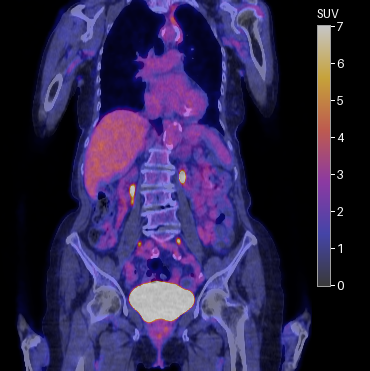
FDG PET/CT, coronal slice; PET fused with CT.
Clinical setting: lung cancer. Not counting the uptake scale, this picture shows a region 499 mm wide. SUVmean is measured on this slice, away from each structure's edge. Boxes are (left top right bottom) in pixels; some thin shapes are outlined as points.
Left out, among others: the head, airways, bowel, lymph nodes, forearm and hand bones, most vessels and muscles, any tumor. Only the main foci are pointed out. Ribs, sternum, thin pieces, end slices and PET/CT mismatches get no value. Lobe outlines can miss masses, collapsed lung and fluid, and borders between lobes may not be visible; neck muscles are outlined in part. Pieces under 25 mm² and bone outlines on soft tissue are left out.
The plane lies in the middle of the trunk.
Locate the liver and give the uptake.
At (84 111 148 199); SUVmean 3.4.
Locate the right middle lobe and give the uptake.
At (100 72 144 92); SUVmean 0.7.
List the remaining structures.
Vertebrae (parts of six levels): (149 0 167 11) and (145 149 173 168) and (141 171 173 185) and (141 188 174 208) and (141 206 179 228) and (144 229 178 242); SUVmean 1.8
Right scapula: outline 76,5 82,5 81,13 85,18 93,18 102,9 93,23 91,36 87,41 82,41 81,39 82,33 87,29 86,21 83,18 75,17 71,13; SUVmean 1.1
Right iliac vein: (141 239 153 250) and (124 264 128 268)
Right iliac artery: (151 250 157 256) and (127 257 131 263)
Right femur: (86 290 120 326) and (75 355 82 370); SUVmean 0.6
Right upper lobe: (100 0 164 78); SUVmean 0.5
Left ribs: (183 0 196 6) and (211 28 216 38) and (221 47 224 55) and (222 62 224 71) and (222 74 224 82) and (220 86 223 94) and (218 102 220 112) and (219 121 224 129) and (228 142 231 150) and (235 169 236 178)
Left external iliac vein: (195 276 201 284)
Left femur: (201 294 247 370); SUVmean 0.7
Right gluteus medius: (60 250 76 294); SUVmean 0.8
Left ventricle: (180 91 201 115); SUVmean 2.9
Right ilium and acetabulum: outline 71,232 76,232 81,249 92,263 111,276 117,283 124,297 126,314 124,314 122,306 119,305 119,302 112,294 94,293 92,274 79,253 70,243 66,242 66,237; SUVmean 1.2
Left upper lobe: (173 5 220 101); SUVmean 0.6
Left kidney: (183 165 201 196)
Left inferior pubic (ischiopubic) ramus: (182 329 187 340)
Pancreas: (195 155 207 164)
Left clavicle: (222 0 235 1)
Left iliac vein: (160 241 178 254); SUVmean 2.4
Left gluteus medius: (241 246 262 296); SUVmean 0.8
Left lower lobe: (199 102 222 133); SUVmean 0.8
Stomach: (185 134 198 143)
Right inferior pubic (ischiopubic) ramus: (133 329 138 340)
Left psoas: outline 175,176 177,176 181,186 200,244 202,256 199,263 188,249 183,238; SUVmean 0.8
Urinary bladder: (130 287 193 314); peak above SUV 7, the top of the scale
Left iliac artery: (175 255 193 261) and (199 273 202 277)
Pulmonary artery: (143 51 179 73); SUVmean 2.7
Spleen: outline 193,125 198,125 208,130 212,128 217,132 217,136 231,160 231,170 223,168 218,158 207,147 199,134 185,134 186,128; SUVmean 2.3
Right kidney: (117 179 129 203) and (127 169 137 180)
Left scapula: (220 2 238 32) and (244 0 256 6); SUVmean 1.2
Right atrium: (144 93 160 112); SUVmean 2.9
Right gluteus minimus: (74 251 89 296); SUVmean 0.8
Right lower lobe: (99 88 143 119) and (151 118 161 133); SUVmean 0.6
Right ribs: (127 0 131 1) and (107 25 111 32) and (99 47 102 54) and (97 63 100 69) and (96 76 99 83) and (97 90 100 96) and (97 102 99 110) and (93 120 96 126) and (84 137 87 147) and (80 167 82 173)
Right humerus: (44 74 61 112); SUVmean 0.6
Left iliopsoas: outline 239,241 241,243 240,247 231,263 218,272 205,275 204,266 209,258 224,257 236,247; SUVmean 1.0
Inferior vena cava: (144 104 160 119)
Left ilium and acetabulum: outline 246,230 256,239 256,243 252,243 244,251 226,281 228,296 226,298 209,296 202,302 201,310 200,308 198,314 194,317 197,299 205,283 213,274 230,265 241,249; SUVmean 1.1
Aorta: (164 125 181 143) and (165 30 176 39); SUVmean 2.7
Left atrium: (151 74 188 110); SUVmean 2.7
Left humerus: (235 5 265 78); SUVmean 0.5
Myocardium: outline 191,88 203,91 207,97 206,112 196,120 183,119 179,113 190,116 200,110 202,100 198,94 190,90; SUVmean 2.0
Right adrenal gland: (138 144 143 155)
Left gluteus minimus: (229 264 242 298); SUVmean 0.8
Right iliopsoas: outline 137,190 139,193 140,215 139,236 128,259 120,267 117,277 113,279 93,263 84,248 97,257 117,259 116,250 and (91 325 98 333); SUVmean 0.9
Increased uptake in or close to the left kidney lies at (179 171 184 182); peak above SUV 7, the top of the scale. On PET there is increased uptake at (129 185 134 203), in or next to the right kidney (peak above SUV 7, the top of the scale).